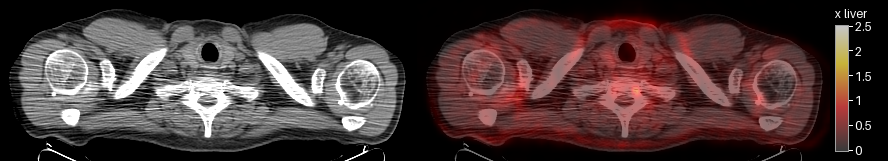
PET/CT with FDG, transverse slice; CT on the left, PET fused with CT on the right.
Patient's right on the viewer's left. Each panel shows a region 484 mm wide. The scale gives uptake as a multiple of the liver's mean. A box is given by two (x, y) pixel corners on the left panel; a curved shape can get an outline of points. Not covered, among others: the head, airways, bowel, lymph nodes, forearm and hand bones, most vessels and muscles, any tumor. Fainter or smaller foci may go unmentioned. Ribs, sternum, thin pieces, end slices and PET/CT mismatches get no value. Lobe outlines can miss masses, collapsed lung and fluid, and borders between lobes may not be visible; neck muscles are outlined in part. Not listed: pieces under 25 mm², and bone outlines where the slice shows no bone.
Level of the thoracic inlet.
Structures:
Left lobe of the thyroid: (222, 46)-(233, 67)
Right lobe of the thyroid: (183, 50)-(197, 67)
Left paraspinal muscles: (214, 111)-(240, 135); about 0.4 x liver
Right paraspinal muscles: (172, 109)-(201, 133); about 0.3 x liver
Left clavicle: outline (260, 53) (277, 61) (296, 84) (316, 98) (315, 103) (312, 106) (306, 105) (288, 93) (265, 64); about 0.3 x liver
Right clavicle: outline (161, 49) (165, 50) (163, 56) (131, 92) (119, 98) (110, 95) (133, 74) (147, 56); about 0.3 x liver
Left humerus: (334, 61)-(379, 109); about 0.2 x liver
Right humerus: (46, 50)-(87, 96); about 0.3 x liver
Left scapula: (310, 70)-(324, 97) and (342, 115)-(364, 129) and (334, 98)-(340, 103); about 0.2 x liver
Right scapula: (79, 61)-(114, 94) and (61, 108)-(79, 124); about 0.5 x liver
Vertebra: outline (205, 79) (209, 83) (219, 84) (222, 93) (231, 100) (213, 116) (209, 136) (205, 136) (205, 124) (200, 114) (182, 102) (182, 97) (190, 92) (192, 84); about 0.8 x liver
Right rib: (156, 83)-(187, 97)
Left rib: (227, 85)-(257, 100)